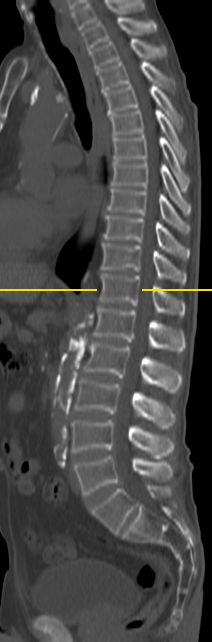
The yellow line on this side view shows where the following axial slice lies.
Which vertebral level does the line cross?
The line runs through the body of T12.
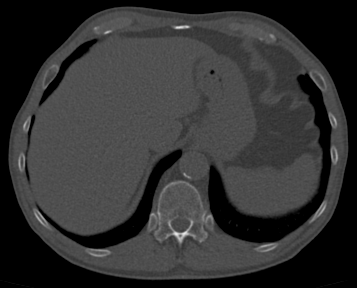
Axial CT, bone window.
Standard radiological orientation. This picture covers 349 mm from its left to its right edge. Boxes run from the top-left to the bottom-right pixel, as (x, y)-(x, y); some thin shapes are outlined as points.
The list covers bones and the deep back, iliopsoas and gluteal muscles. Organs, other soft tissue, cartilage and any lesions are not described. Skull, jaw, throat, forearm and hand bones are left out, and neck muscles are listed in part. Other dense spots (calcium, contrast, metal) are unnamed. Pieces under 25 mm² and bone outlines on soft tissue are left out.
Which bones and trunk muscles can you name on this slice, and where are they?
T12 vertebra at (154, 181)-(207, 244). Left 7th rib at (309, 70)-(325, 89). Left 8th rib at (329, 111)-(336, 127). The left 9th rib is at (331, 145)-(337, 163). The left 10th rib is at (311, 201)-(327, 221). The left 11th rib is at (255, 242)-(277, 250). Left 12th rib: (204, 214)-(213, 230). Right 7th rib at (43, 71)-(53, 87). Right 8th rib: (23, 116)-(30, 130). Right 9th rib at (18, 151)-(23, 170). Right 10th rib: (34, 208)-(50, 227). Right 11th rib at (86, 248)-(110, 255). Right 12th rib: (147, 213)-(157, 231). Left deep back muscles at (184, 239)-(253, 267). Right deep back muscles: (115, 239)-(174, 267).